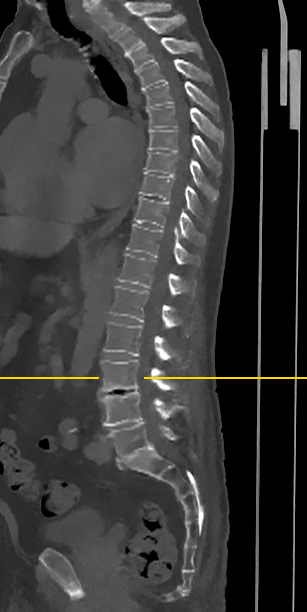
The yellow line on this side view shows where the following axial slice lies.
The line crosses the L3 vertebral body.
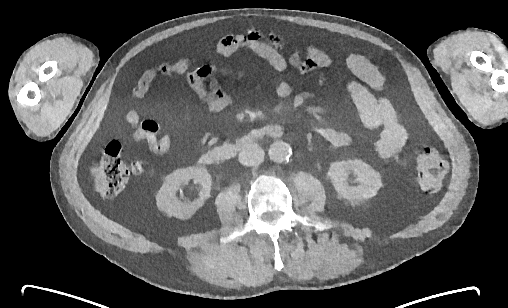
Axial CT, soft-tissue window.
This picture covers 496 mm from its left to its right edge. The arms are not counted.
Cross-sectional areas at the third lumbar vertebra:
Skeletal muscle: 173 cm², mean density 26 HU
Subcutaneous fat: 109 cm²
Visceral fat: 370 cm²